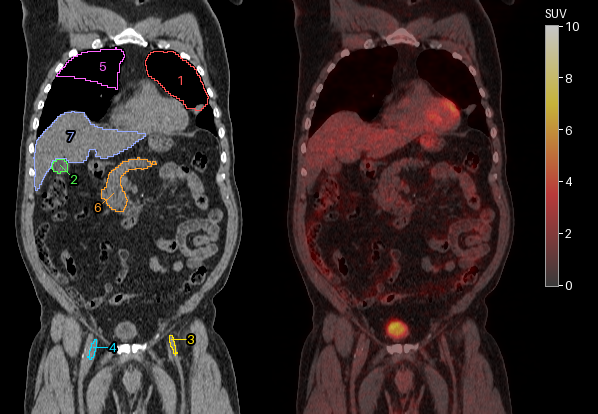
PET/CT with FDG, coronal view; CT on the left, PET fused with CT on the right.
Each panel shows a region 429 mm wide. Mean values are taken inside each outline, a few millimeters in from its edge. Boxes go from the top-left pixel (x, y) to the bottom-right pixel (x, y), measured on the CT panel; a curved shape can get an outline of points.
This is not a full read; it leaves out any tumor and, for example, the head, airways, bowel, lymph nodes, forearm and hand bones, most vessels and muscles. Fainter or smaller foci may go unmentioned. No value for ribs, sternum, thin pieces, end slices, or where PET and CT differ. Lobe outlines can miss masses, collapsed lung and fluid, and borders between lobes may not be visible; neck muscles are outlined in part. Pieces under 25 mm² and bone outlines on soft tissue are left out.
The plane lies in the front part of the trunk.
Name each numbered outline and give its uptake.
1: left upper lobe, SUVmean 0.5
2: gallbladder, SUVmean 1.4
3: left femoral artery
4: right femoral vein
5: right upper lobe, SUVmean 0.4
6: pancreas, SUVmean 1.1
7: liver, SUVmean 1.9
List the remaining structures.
Urinary bladder: (115, 320) to (136, 340); peak SUV 6.9 in this picture
Left lower lobe: (197, 105) to (215, 134); SUVmean 0.3
Right lower lobe: (38, 90) to (82, 134); SUVmean 0.4
Right middle lobe: (51, 77) to (116, 119); SUVmean 0.4
Stomach: (148, 133) to (172, 153); SUVmean 2.1
Myocardium: (152, 97) to (189, 132); SUVmean 2.8
Right atrium: (109, 94) to (123, 123)
Left ventricle: (162, 103) to (184, 126); SUVmean 2.6
Right ventricle: (118, 82) to (163, 132); SUVmean 1.4
Right femoral artery: (82, 333) to (92, 362)
Portal and splenic vein: (122, 176) to (125, 179)
Right iliopsoas: (61, 318) to (82, 355); SUVmean 0.8
Left pubic bone near the pubic tubercle: (132, 345) to (144, 351)
Right pubic bone near the pubic tubercle: (115, 345) to (128, 353)
Right ribs: (68, 51) to (76, 57) and (56, 64) to (62, 72) and (44, 84) to (50, 93) and (38, 101) to (42, 108) and (33, 118) to (37, 128) and (29, 144) to (32, 153) and (29, 169) to (33, 175)
Left ribs: (181, 52) to (188, 59) and (197, 66) to (202, 76) and (207, 88) to (211, 96) and (214, 109) to (218, 117) and (219, 127) to (222, 138) and (221, 154) to (225, 162) and (222, 174) to (224, 177)